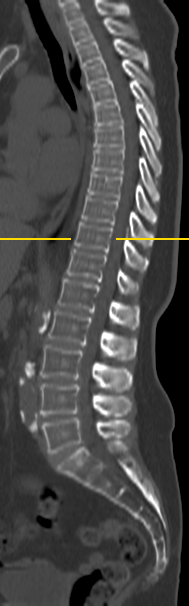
The yellow line on this side view shows where the following axial slice lies.
Level: T11.
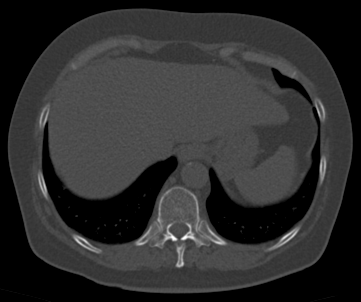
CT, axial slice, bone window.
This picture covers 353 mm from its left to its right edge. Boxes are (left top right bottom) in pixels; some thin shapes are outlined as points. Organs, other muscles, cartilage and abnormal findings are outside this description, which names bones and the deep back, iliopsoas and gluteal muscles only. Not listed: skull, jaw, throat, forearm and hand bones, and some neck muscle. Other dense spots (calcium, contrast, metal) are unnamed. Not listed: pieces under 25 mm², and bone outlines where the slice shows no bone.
Part of T10: (176 245 184 267). T11 vertebra at (149 186 210 247). Left 8th rib: (314 97 324 119). Left 9th rib: (320 154 325 182). Left 10th rib: (268 226 299 250). The left 11th rib is at (200 221 227 245). Right 8th rib at (40 103 50 127). Right 9th rib at (37 169 47 198). The right 10th rib is at (71 234 101 252). Right 11th rib at (134 222 157 245). The left deep back muscles are at (185 246 248 268). Right deep back muscles: (113 246 175 267).